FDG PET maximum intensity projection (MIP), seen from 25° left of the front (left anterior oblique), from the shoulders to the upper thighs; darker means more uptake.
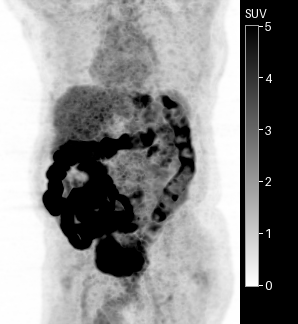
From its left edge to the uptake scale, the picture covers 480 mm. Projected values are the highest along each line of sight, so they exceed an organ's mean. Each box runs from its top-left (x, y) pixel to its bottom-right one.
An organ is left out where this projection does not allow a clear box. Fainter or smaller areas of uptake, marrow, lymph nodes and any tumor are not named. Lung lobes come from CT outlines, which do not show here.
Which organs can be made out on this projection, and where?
Liver (46, 86) to (140, 164): projected value about SUV 3.3. Left kidney, (146, 122) to (182, 176), peak over SUV 5, where the scale ends. Right kidney, (77, 131) to (117, 183), peak SUV 4.7 in this picture. Urinary bladder (84, 230) to (149, 279): peak over SUV 5, where the scale ends.
Focal uptake in the lower chest or upper abdomen, left of the midline, at (160, 95) to (179, 109): peak over SUV 5, where the scale ends. Increased uptake in the lower chest or upper abdomen, left of the midline covers (165, 112) to (195, 177) (peak over SUV 5, where the scale ends).
Further increased uptake at (137, 127) to (156, 149), (151, 205) to (170, 222), (162, 187) to (179, 201) and (149, 224) to (159, 231) (highest among them: peak over SUV 5, where the scale ends) lies outside the named organs, though on this projection it may overlap them. There is also increased uptake at (41, 133) to (143, 251) and (140, 250) to (146, 254) on this projection (highest among them: peak over SUV 5, where the scale ends).